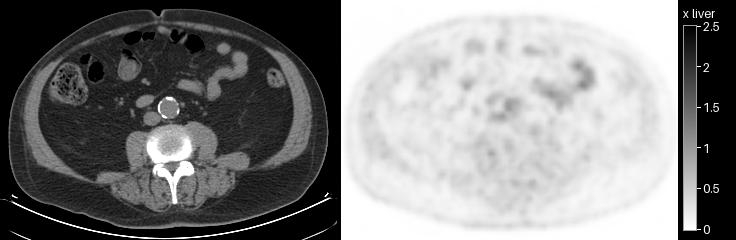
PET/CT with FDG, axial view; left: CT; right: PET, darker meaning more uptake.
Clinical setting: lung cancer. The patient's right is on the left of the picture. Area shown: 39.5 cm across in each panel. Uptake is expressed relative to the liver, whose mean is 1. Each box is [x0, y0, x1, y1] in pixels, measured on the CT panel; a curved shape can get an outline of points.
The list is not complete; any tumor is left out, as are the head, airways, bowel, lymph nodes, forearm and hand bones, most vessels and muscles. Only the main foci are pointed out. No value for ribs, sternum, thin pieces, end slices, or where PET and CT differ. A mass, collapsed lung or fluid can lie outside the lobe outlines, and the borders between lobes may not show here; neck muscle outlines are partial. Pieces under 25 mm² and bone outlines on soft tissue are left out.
Abdominal level.
| Structure | Location | Uptake |
|---|---|---|
| aorta | [158, 97, 179, 118] | about 0.8 x liver |
| IVC | [144, 111, 160, 124] | - |
| left paraspinal muscles | [179, 168, 230, 206] | about 0.4 x liver |
| right paraspinal muscles | [116, 178, 169, 208] | about 0.3 x liver |
| left psoas muscle | [190, 123, 215, 158] | about 0.4 x liver |
| right psoas muscle | [127, 132, 144, 167] | about 0.5 x liver |
| vertebrae (parts of two levels) | outline 148,142 155,142 156,149 165,157 182,154 187,149 188,151 182,158 177,160 154,160 147,150 and [181, 162, 193, 173] and [153, 164, 161, 173] and outline 180,166 185,167 189,174 183,174 178,178 175,184 176,201 174,203 169,181 165,176 160,176 158,170 163,168 172,177 | - |